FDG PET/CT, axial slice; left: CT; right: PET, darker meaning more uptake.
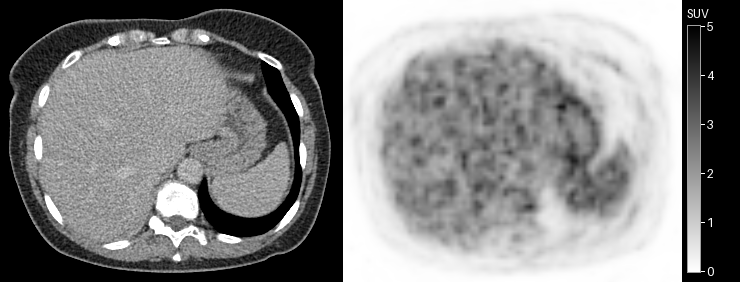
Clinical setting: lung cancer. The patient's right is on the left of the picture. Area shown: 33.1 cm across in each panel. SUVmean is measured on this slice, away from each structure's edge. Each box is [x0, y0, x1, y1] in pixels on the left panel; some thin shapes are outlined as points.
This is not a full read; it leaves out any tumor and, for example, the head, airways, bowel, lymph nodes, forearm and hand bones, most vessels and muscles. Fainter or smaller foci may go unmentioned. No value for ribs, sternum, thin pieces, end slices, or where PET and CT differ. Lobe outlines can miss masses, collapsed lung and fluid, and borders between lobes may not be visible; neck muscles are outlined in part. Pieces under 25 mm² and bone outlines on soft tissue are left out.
Lower chest and upper abdomen.
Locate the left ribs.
At [259, 54, 281, 68] and [291, 95, 303, 116] and [299, 144, 304, 168] and [274, 203, 298, 231] and [217, 234, 239, 242].
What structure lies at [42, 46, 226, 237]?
Liver, SUVmean about 2.4.
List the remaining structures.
Vertebrae (parts of three levels): [157, 183, 196, 219] and [153, 218, 162, 225] and [151, 223, 206, 245] and [174, 254, 179, 259]
Left deep back muscles: [182, 238, 239, 259]; SUVmean about 0.8
Aorta: [177, 158, 202, 183]; SUVmean about 2.2
Left upper lobe: [262, 63, 286, 91]
Spleen: [211, 143, 289, 214]; SUVmean about 2.8
Right deep back muscles: [127, 237, 172, 257]; SUVmean about 0.8
Left lower lobe: outline 274,91 287,92 298,118 301,171 298,193 281,218 262,233 236,235 219,231 207,219 200,205 199,191 203,180 208,197 219,210 246,219 261,218 274,212 293,187 296,171 293,137 284,112 270,94; SUVmean about 0.8
Right ribs: [62, 52, 78, 68] and [39, 88, 47, 107] and [36, 138, 41, 159] and [46, 197, 62, 224] and [107, 240, 129, 248]
Inferior vena cava: [150, 152, 164, 171]
Stomach: [194, 92, 264, 176]; SUVmean about 2.8; in or next to it: peak SUV 4.5 in this picture